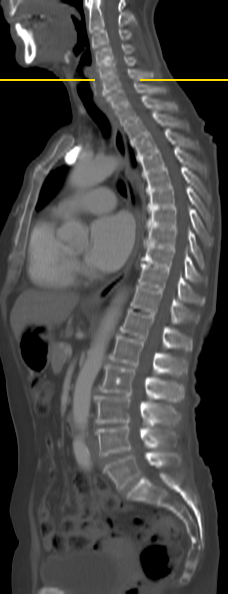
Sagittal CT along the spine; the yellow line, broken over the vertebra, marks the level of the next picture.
The slice is at C6.
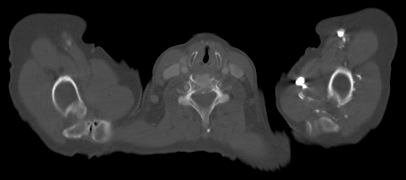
Transverse CT slice, bone window.
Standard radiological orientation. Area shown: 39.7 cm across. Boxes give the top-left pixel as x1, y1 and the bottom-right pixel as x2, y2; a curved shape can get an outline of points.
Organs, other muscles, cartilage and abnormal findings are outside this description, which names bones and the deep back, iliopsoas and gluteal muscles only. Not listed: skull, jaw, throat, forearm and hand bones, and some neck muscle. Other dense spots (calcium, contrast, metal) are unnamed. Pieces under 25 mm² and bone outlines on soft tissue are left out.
[{"structure": "C6", "location": "outline 191,75 192,78 214,78 220,83 216,85 219,90 228,95 227,101 218,102 211,109 207,127 196,108 178,102 181,95 188,93"}, {"structure": "left clavicle", "location": "x1=306 y1=122 x2=311 y2=130"}, {"structure": "right clavicle", "location": "x1=91 y1=120 x2=112 y2=140"}, {"structure": "left humerus", "location": "x1=326 y1=65 x2=354 y2=110"}, {"structure": "right humerus", "location": "x1=52 y1=74 x2=86 y2=120"}, {"structure": "left scapula", "location": "x1=315 y1=115 x2=338 y2=131"}, {"structure": "right scapula", "location": "x1=63 y1=120 x2=91 y2=138"}, {"structure": "left paraspinal muscles (part)", "location": "x1=214 y1=115 x2=228 y2=133"}, {"structure": "right paraspinal muscles (part)", "location": "x1=174 y1=114 x2=196 y2=133"}]